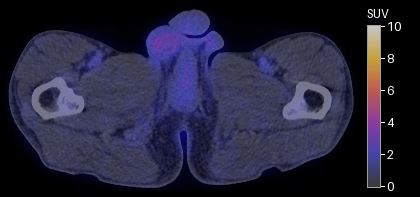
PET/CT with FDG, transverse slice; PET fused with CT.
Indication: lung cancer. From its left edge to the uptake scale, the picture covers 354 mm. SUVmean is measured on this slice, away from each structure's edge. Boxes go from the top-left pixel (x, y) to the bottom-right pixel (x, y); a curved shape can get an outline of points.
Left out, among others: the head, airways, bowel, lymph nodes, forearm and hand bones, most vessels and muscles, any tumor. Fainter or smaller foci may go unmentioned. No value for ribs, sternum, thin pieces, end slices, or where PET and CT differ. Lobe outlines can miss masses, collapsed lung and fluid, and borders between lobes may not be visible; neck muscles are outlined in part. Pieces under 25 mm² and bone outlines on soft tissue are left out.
Level of the upper thighs, below the pelvic bones.
[{"structure": "left gluteus maximus", "location": "(214, 127) to (330, 172)", "uptake": "SUVmean about 0.6"}, {"structure": "right gluteus maximus", "location": "(37, 125) to (152, 175)", "uptake": "SUVmean about 0.6"}, {"structure": "left femur", "location": "(283, 81) to (331, 119)", "uptake": "SUVmean about 0.6"}, {"structure": "right femur", "location": "(32, 77) to (83, 118)", "uptake": "SUVmean about 0.7"}]